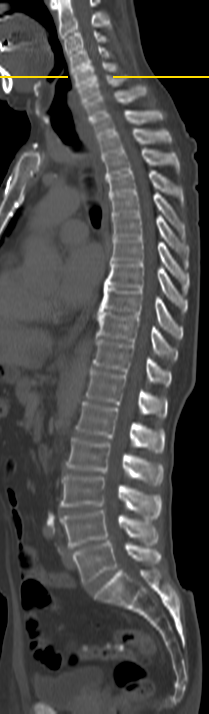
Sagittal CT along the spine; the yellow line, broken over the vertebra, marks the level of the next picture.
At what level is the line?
The slice is at C5.
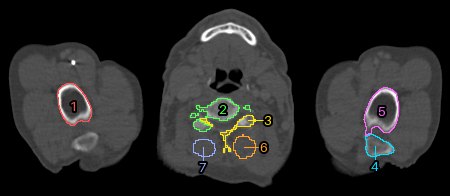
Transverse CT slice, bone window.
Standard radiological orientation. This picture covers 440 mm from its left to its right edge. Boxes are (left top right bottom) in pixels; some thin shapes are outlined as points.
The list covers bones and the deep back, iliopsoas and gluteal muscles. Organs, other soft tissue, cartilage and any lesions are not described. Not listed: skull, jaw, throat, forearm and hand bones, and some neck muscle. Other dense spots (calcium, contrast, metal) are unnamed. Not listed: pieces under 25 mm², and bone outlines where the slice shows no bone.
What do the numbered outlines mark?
1: right humerus
2: C5
3: C6
4: left scapula
5: left humerus
6: left paraspinal muscles (part)
7: right paraspinal muscles (part)
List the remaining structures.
Right scapula: (72 131 97 151)